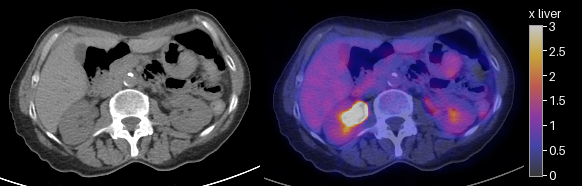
FDG PET/CT, axial slice; CT on the left, PET fused with CT on the right.
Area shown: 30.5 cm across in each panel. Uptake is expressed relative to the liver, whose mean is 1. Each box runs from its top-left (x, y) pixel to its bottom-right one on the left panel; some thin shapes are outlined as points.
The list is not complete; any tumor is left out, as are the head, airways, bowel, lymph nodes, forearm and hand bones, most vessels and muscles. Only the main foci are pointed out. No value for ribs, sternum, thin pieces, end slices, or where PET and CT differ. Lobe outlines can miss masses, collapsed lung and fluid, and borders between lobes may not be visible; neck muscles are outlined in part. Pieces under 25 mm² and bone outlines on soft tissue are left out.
Abdominal level.
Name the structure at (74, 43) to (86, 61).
Gallbladder.
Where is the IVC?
At (101, 80) to (120, 96).
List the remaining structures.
Liver: (35, 32) to (118, 131) and (128, 35) to (169, 52); mean uptake on this slice 1.0 times the whole liver's mean
Left psoas muscle: (151, 101) to (166, 122)
Left paraspinal muscles: (140, 131) to (184, 161); about 0.3 x liver
Stomach with its contents: (157, 41) to (196, 75); about 0.9 x liver
Pancreas: (114, 62) to (125, 71)
Right kidney: (60, 102) to (92, 143); about 1.5 x liver
Left ribs: (227, 59) to (235, 69) and (230, 97) to (236, 109) and (201, 126) to (213, 135)
Vertebrae (parts of two levels): (94, 90) to (152, 138) and (124, 129) to (145, 155); about 0.7 x liver
Left kidney: (170, 95) to (210, 131); about 1.2 x liver
Right ribs: (29, 104) to (35, 118) and (47, 132) to (58, 141)
Aorta: (124, 73) to (137, 85)
Right paraspinal muscles: (79, 139) to (127, 165); about 0.4 x liver
Right psoas muscle: (99, 104) to (108, 125)
Increased uptake in or close to the right kidney lies at (75, 101) to (103, 132); peak above the display maximum of 3 x liver.